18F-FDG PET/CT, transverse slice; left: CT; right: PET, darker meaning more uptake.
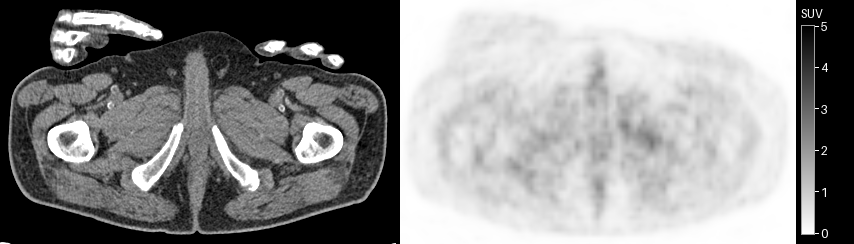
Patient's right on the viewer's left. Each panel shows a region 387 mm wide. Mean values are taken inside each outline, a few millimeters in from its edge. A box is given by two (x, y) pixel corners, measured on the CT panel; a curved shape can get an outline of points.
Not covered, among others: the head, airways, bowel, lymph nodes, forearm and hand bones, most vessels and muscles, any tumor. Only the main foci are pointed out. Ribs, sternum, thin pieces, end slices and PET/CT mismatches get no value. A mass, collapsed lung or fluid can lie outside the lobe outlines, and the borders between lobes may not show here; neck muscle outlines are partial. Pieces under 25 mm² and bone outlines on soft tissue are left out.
Pelvic level.
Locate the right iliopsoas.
At (87, 117)-(94, 125).
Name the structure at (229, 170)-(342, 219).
Left gluteus maximus, SUVmean 0.7.
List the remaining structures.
Left iliopsoas: (292, 115)-(306, 128)
Right femur: (47, 121)-(94, 163); SUVmean 0.8
Right gluteus maximus: (46, 169)-(173, 219); SUVmean 0.8
Left femur: (296, 122)-(342, 162); SUVmean 0.8
Right inferior pubic (ischiopubic) ramus and ischium: outline (180, 123) (182, 131) (173, 156) (160, 176) (143, 190) (132, 179) (132, 172) (148, 163) (163, 148) (174, 126); SUVmean 1.1
Left inferior pubic (ischiopubic) ramus and ischium: outline (214, 126) (219, 129) (231, 154) (256, 172) (259, 183) (254, 190) (241, 185) (230, 173) (215, 143); SUVmean 1.2